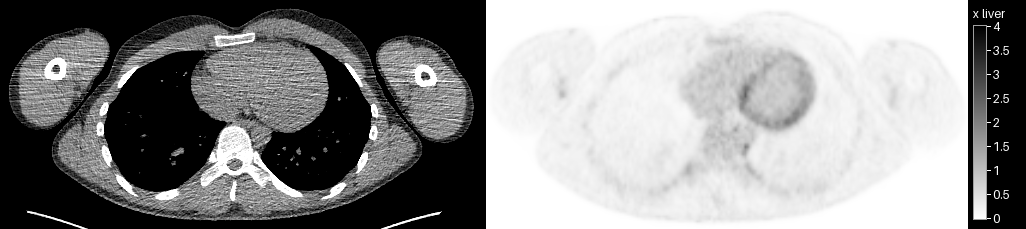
FDG PET/CT, axial view; left: CT; right: PET, darker meaning more uptake.
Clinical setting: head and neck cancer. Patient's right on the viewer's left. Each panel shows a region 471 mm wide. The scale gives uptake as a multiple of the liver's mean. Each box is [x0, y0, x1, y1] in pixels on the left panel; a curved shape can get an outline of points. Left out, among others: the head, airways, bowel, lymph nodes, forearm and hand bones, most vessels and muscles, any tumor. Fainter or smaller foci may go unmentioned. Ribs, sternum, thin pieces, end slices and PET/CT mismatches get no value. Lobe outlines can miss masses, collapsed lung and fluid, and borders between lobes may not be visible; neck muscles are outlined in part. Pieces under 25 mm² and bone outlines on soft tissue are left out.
Thoracic level.
| Structure | Location | Uptake |
|---|---|---|
| lower lobe of the left lung | [260, 117, 368, 190] | about 0.3 x liver |
| lower lobe of the right lung | [104, 99, 224, 190] | about 0.2 x liver |
| middle lobe of the right lung | [118, 51, 203, 104] | about 0.2 x liver |
| upper lobe of the left lung | [308, 46, 368, 119] | about 0.2 x liver |
| heart muscle | outline 294,50 306,50 316,56 328,79 328,95 322,111 311,122 296,129 278,129 258,114 249,90 266,67 | about 1.4 x liver |
| right atrium | [190, 73, 246, 115] | about 0.8 x liver |
| left ventricle | [258, 58, 320, 120] | about 0.9 x liver |
| right ventricle | [210, 42, 296, 91] | about 0.8 x liver |
| aorta | [250, 126, 270, 147] | about 0.8 x liver |
| IVC | [211, 111, 235, 119] | - |
| left paraspinal muscles | [238, 178, 286, 208] | about 0.2 x liver |
| right paraspinal muscles | [184, 177, 229, 208] | about 0.3 x liver |
| left humerus | [414, 65, 436, 86] | about 0.1 x liver |
| right humerus | [44, 58, 66, 80] | about 0.1 x liver |
| sternum | [216, 33, 254, 45] | - |
| vertebrae (parts of two levels) | [201, 127, 266, 185] and [230, 183, 236, 199] | about 0.8 x liver |
| right ribs | [118, 67, 135, 86] and [99, 103, 107, 114] and [96, 123, 103, 134] and [103, 146, 110, 164] and [210, 153, 216, 163] and [116, 177, 133, 194] and [156, 190, 177, 198] | - |
| left ribs | [346, 64, 360, 84] and [372, 104, 377, 115] and [370, 126, 376, 139] and [358, 153, 367, 170] and outline 254,153 277,179 301,195 290,195 268,180 264,171 254,163 and [329, 183, 343, 195] | - |